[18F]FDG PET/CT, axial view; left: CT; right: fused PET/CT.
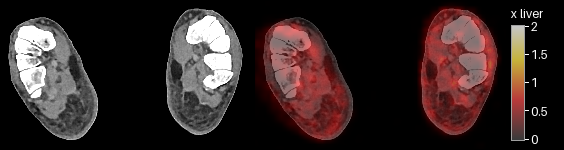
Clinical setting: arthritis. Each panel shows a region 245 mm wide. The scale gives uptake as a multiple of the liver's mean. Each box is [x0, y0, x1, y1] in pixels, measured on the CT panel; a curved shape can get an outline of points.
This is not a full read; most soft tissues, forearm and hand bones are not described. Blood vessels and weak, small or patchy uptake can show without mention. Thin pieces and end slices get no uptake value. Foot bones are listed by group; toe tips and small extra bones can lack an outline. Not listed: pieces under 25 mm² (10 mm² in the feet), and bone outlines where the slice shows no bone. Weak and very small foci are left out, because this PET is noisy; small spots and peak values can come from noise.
Ankle or foot level.
Anatomy and uptake:
Left tarsal bones: [187, 13, 232, 87]; mean uptake 0.2 times the liver's
Right tarsal bones: [15, 25, 55, 96]; mean uptake 0.3 times the liver's